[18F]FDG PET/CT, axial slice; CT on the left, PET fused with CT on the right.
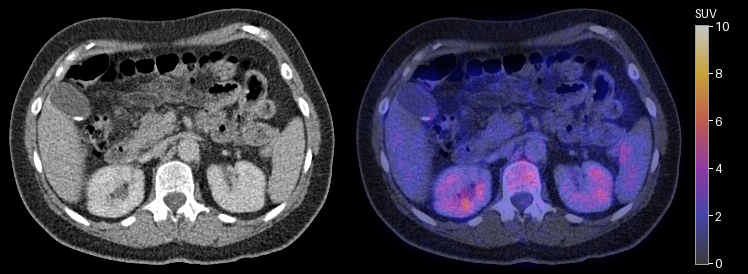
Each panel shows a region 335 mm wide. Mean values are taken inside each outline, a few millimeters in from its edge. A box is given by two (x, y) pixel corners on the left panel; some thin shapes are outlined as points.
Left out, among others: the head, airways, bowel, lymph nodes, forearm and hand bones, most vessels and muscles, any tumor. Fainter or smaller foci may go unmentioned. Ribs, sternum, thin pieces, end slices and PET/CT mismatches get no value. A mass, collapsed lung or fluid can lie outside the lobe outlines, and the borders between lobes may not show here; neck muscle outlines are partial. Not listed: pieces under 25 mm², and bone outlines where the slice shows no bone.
Abdominal level.
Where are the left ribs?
At (283, 64)-(291, 78) and (300, 97)-(308, 115) and (304, 150)-(311, 169) and (266, 204)-(285, 220) and (220, 214)-(236, 221).
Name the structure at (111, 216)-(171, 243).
Right deep back muscles, SUVmean 0.5.
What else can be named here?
Pancreas: (134, 113)-(173, 146); SUVmean 1.8
Gallbladder: (47, 84)-(89, 116); SUVmean 1.5
Spleen: (269, 117)-(303, 201); SUVmean 2.2
Inferior vena cava: (151, 140)-(166, 155)
Left deep back muscles: (181, 214)-(245, 244); SUVmean 0.5
Right kidney: (86, 165)-(143, 216); SUVmean 3.3
Right ribs: (32, 97)-(40, 112) and (34, 153)-(40, 170) and (64, 208)-(86, 223) and (121, 217)-(134, 224)
Vertebra: (143, 160)-(208, 220); SUVmean 3.3
Aorta: (178, 137)-(199, 159); SUVmean 1.9
Liver: (38, 97)-(83, 201); SUVmean 1.9
Left kidney: (207, 160)-(265, 212); SUVmean 3.0
Increased uptake in or close to the left kidney lies at (244, 170)-(254, 178) and (248, 189)-(259, 199); brightest of these: peak SUV 4.7 in this picture. Increased uptake in or close to the right kidney lies at (112, 194)-(124, 211) and (128, 184)-(135, 198); highest among them: peak SUV 5.4 in this picture.